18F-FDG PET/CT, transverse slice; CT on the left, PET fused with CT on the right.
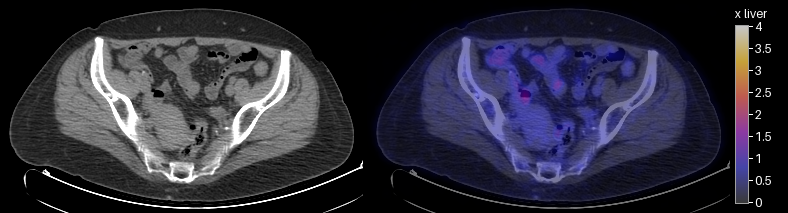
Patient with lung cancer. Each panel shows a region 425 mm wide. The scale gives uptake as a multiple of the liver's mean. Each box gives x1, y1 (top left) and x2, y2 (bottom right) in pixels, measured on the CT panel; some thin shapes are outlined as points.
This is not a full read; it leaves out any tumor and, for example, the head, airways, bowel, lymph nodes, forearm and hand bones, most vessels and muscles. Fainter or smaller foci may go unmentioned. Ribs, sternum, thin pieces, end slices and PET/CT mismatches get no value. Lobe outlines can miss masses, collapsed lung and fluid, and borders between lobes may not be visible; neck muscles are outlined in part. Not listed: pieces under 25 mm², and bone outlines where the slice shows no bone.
Pelvis.
| Structure | Location | Uptake |
|---|---|---|
| left iliac artery | x1=229 y1=77 x2=234 y2=82 | - |
| right iliac artery | x1=142 y1=73 x2=147 y2=80 | - |
| left iliac vein | x1=225 y1=85 x2=231 y2=95 | - |
| right iliac vein | x1=141 y1=82 x2=148 y2=92 | - |
| left gluteus maximus | outline 303,131 307,132 307,138 297,148 255,160 226,174 218,171 223,164 252,145 | mean uptake 0.2 times the liver's |
| right gluteus maximus | outline 60,110 116,138 139,157 145,172 137,173 109,152 67,133 59,121 | mean uptake 0.3 times the liver's |
| left gluteus medius | x1=254 y1=72 x2=316 y2=137 | mean uptake 0.3 times the liver's |
| right gluteus medius | outline 69,59 74,60 76,84 114,121 114,128 59,107 59,75 63,64 | mean uptake 0.3 times the liver's |
| left gluteus minimus | outline 293,63 299,72 299,86 295,96 281,108 265,115 265,111 287,91 | - |
| right gluteus minimus | outline 87,50 88,76 107,103 107,108 99,105 89,95 77,77 79,59 | mean uptake 0.4 times the liver's |
| left iliopsoas | outline 277,62 280,72 278,77 270,91 259,100 241,104 231,93 229,87 233,80 243,79 252,87 269,79 | mean uptake 0.3 times the liver's |
| right iliopsoas | x1=103 y1=57 x2=142 y2=96 | mean uptake 0.4 times the liver's |
| left ilium | outline 281,51 290,53 288,82 284,94 261,113 244,139 229,147 237,113 245,105 263,98 276,84 281,69 | mean uptake 0.5 times the liver's |
| right ilium | outline 97,37 102,40 103,75 116,91 130,101 135,114 135,141 121,129 109,102 93,83 91,62 | mean uptake 0.6 times the liver's |
| sacrum | outline 142,146 157,158 164,169 168,169 171,162 179,162 191,164 192,169 199,172 218,155 219,165 211,174 201,174 188,182 170,180 160,171 148,170 | mean uptake 0.6 times the liver's |